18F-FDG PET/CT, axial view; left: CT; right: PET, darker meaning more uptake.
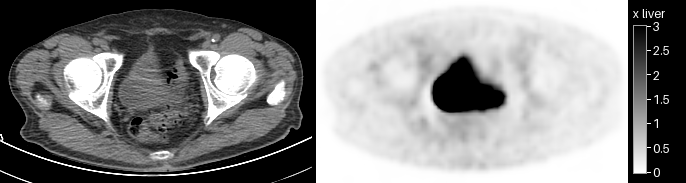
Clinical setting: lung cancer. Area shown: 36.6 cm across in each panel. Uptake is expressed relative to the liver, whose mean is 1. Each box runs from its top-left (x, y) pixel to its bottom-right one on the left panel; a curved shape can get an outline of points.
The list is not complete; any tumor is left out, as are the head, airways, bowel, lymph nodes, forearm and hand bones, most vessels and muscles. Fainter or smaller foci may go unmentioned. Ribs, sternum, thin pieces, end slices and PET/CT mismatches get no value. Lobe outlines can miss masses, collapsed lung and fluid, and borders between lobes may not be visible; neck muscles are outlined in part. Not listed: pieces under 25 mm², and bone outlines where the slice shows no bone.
Pelvis.
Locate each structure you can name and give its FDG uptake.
The bladder is at (119, 53) to (164, 108), peak above the display maximum of 3 x liver. The left femoral artery is at (211, 34) to (219, 41). Right external iliac or femoral artery at (92, 38) to (100, 45). Left external iliac or femoral vein: (201, 40) to (210, 49). The right external iliac or femoral vein is at (100, 42) to (109, 50). Left gluteus maximus outline (273, 106) (281, 108) (282, 117) (264, 132) (198, 155) (182, 156) (187, 146) (210, 132) (249, 112): about 0.3 x liver. Right gluteus maximus, (38, 112) to (143, 163), about 0.4 x liver. Right gluteus medius (17, 68) to (44, 105): about 0.3 x liver. Right gluteus minimus at outline (44, 73) (48, 76) (55, 89) (66, 98) (66, 101) (60, 100) (42, 89) (40, 81). Left iliopsoas muscle (216, 33) to (250, 53): about 0.3 x liver. Right iliopsoas muscle (59, 35) to (93, 54): about 0.5 x liver. Left pelvic bone around the acetabulum outline (200, 51) (212, 51) (219, 55) (218, 65) (213, 65) (209, 71) (211, 82) (243, 96) (208, 124) (205, 123) (209, 108) (205, 85) (200, 72) (190, 60) (190, 53): about 0.7 x liver. Right pelvic bone around the acetabulum (69, 53) to (121, 120): about 0.8 x liver. Coccyx or lowest sacrum: (152, 151) to (171, 158). Left femur (214, 54) to (256, 95) and (268, 83) to (284, 104): about 0.2 x liver. The right femur is at (63, 57) to (101, 94), about 0.3 x liver.
Increased uptake in or close to the bladder lies at (116, 56) to (189, 112); peak above the display maximum of 3 x liver.